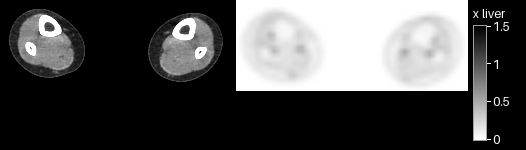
18F-FDG PET/CT, axial view; CT on the left, PET in inverted gray scale on the right.
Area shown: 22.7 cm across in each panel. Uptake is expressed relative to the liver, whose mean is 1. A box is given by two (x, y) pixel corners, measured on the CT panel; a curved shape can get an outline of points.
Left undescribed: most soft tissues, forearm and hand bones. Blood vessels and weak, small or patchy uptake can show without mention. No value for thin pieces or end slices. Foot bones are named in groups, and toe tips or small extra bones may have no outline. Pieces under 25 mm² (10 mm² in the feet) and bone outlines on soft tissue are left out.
Lower legs.
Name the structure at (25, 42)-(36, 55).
Right fibula.
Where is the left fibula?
At (195, 46)-(206, 58).
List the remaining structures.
Right tibia: (38, 15)-(60, 37); about 0.1 x liver
Left tibia: (173, 18)-(195, 40); about 0.1 x liver